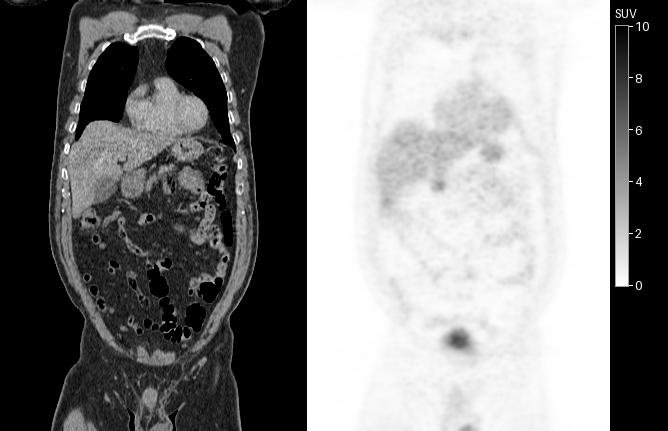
FDG PET/CT, coronal view; left: CT; right: PET, darker meaning more uptake.
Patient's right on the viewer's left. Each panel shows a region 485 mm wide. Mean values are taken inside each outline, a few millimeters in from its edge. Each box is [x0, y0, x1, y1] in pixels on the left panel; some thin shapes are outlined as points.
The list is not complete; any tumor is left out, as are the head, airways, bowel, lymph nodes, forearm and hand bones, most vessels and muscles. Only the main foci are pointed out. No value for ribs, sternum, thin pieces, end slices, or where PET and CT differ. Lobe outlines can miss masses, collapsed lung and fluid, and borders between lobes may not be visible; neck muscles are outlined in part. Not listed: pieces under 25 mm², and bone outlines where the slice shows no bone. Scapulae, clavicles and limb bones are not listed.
The plane lies in the front part of the trunk.
| Structure | Location | Uptake |
|---|---|---|
| gallbladder | [94, 178, 115, 201] | mean SUV 1.2, below the liver |
| liver | [68, 120, 178, 216] | mean SUV 2.4 |
| lower lobe of the left lung | [221, 141, 234, 149] | - |
| middle lobe of the right lung | [76, 90, 126, 138] | mean SUV 0.3, well below the liver |
| upper lobe of the left lung | [165, 37, 231, 140] | mean SUV 0.5, well below the liver |
| upper lobe of the right lung | [84, 43, 138, 95] | mean SUV 0.2, well below the liver |
| pancreas | outline 162,165 172,165 172,170 166,171 164,177 157,179 148,190 145,190 145,184 150,176 153,174 156,176 159,167 | - |
| stomach with its contents | [171, 139, 203, 160] and [122, 169, 145, 196] | mean SUV 2.5; within 1 cm of its outline or inside it: SUV up to 4.2 here |
| heart muscle | [169, 94, 209, 134] | mean SUV 1.9, below the liver |
| right atrium | [124, 90, 145, 128] | mean SUV 1.6, below the liver |
| left ventricle | [180, 99, 203, 128] | mean SUV 2.1, similar to the liver |
| right ventricle | [143, 82, 182, 136] | mean SUV 1.8, below the liver |
| portal or splenic vein | [119, 157, 125, 162] | - |
| pulmonary artery | [155, 77, 168, 81] | - |
| sternum | [132, 26, 167, 40] | - |
| right ribs | [102, 43, 109, 50] and [89, 60, 95, 68] and [82, 81, 85, 91] and [75, 103, 79, 111] and [70, 122, 75, 132] and [65, 144, 69, 153] and [62, 169, 67, 179] and [61, 189, 63, 194] | - |
| left ribs | [196, 39, 203, 48] and [212, 58, 217, 66] and [220, 73, 225, 81] and [227, 92, 231, 102] and [228, 112, 232, 123] and [232, 133, 238, 143] and [237, 159, 241, 170] and [237, 184, 242, 192] | - |
Further areas of uptake in the abdomen or pelvis: [140, 332, 161, 348]; SUV up to 7.1 here.